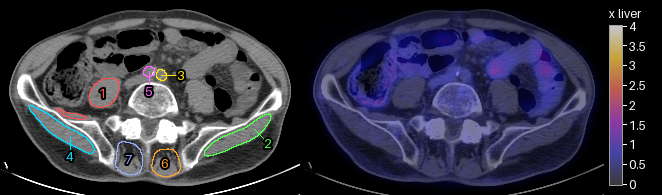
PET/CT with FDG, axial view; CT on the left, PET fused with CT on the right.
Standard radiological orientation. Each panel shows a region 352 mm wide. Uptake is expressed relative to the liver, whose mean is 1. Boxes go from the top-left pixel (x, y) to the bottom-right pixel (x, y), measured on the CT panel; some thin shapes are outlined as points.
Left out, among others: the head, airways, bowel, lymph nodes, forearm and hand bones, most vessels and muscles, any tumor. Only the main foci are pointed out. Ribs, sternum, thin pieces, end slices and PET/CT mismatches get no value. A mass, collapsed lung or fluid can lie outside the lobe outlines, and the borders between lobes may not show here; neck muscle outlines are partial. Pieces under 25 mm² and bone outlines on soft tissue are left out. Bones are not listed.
Pelvis.
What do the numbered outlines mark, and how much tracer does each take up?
1: right psoas and iliacus, mean uptake 0.3 times the liver's
2: left gluteus medius, mean uptake 0.3 times the liver's
3: left common iliac artery
4: right gluteus medius, mean uptake 0.4 times the liver's
5: right common iliac artery
6: left deep back muscles, mean uptake 0.3 times the liver's
7: right deep back muscles, mean uptake 0.3 times the liver's
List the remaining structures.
Left common iliac vein: (141, 77) to (150, 81)
Right common iliac vein: (124, 76) to (140, 87)
Left psoas: (186, 81) to (212, 112); mean uptake 0.3 times the liver's
Left iliacus: (211, 118) to (240, 125)